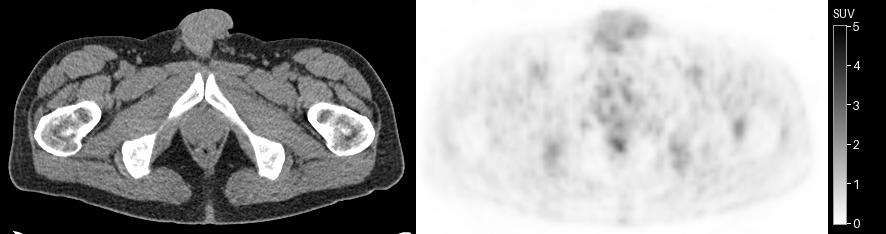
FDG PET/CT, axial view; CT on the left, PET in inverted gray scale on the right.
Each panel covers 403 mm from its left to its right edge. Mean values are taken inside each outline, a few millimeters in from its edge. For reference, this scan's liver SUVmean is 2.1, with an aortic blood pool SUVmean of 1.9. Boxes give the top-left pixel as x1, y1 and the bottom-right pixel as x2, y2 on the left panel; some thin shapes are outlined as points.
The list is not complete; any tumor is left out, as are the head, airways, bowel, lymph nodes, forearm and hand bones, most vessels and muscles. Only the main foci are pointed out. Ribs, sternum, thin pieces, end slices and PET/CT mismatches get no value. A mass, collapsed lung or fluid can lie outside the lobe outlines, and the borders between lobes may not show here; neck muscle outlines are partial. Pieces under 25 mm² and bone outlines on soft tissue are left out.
Pelvis.
The left gluteus maximus is at x1=228 y1=157 x2=370 y2=204, mean SUV 0.5. The right gluteus maximus is at x1=37 y1=156 x2=187 y2=201, mean SUV 0.5. Left iliopsoas muscle, x1=300 y1=77 x2=328 y2=99, mean SUV 0.7. The right iliopsoas muscle is at x1=81 y1=74 x2=110 y2=98, mean SUV 0.7. The left ischium and pubis are at outline 209,75 214,75 218,91 253,135 283,147 284,160 277,177 259,174 255,150 247,136 206,100, mean SUV 1.2. Right ischium x1=121 y1=133 x2=155 y2=178: mean SUV 1.3. The right pubis is at outline 198,73 203,84 200,100 178,117 167,118, mean SUV 1.3. Left femur x1=308 y1=102 x2=374 y2=155: mean SUV 0.6. The right femur is at x1=34 y1=101 x2=100 y2=156, mean SUV 0.4.